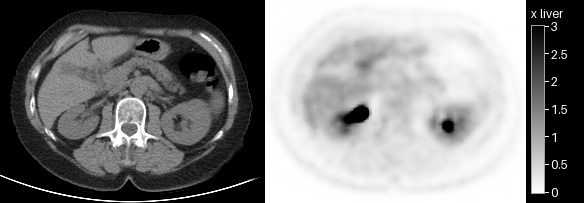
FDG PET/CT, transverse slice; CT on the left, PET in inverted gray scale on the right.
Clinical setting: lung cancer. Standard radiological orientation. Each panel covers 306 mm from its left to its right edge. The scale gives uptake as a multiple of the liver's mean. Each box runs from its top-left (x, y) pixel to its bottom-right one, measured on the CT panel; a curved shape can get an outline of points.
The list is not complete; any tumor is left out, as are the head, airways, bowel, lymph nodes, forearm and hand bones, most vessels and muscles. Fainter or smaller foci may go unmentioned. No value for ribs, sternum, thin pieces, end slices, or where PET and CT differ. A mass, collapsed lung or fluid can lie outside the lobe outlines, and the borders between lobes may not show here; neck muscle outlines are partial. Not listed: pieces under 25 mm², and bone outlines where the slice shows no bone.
The slice passes through the abdomen.
[{"structure": "gallbladder", "location": "(64, 64) to (82, 74)"}, {"structure": "left kidney", "location": "(161, 98) to (210, 145)", "uptake": "about 1.3 x liver"}, {"structure": "right kidney", "location": "(58, 105) to (98, 138)", "uptake": "about 1.5 x liver"}, {"structure": "liver", "location": "outline (117, 35) (132, 37) (135, 41) (130, 49) (108, 63) (99, 61) (92, 66) (63, 64) (65, 73) (77, 74) (94, 84) (95, 92) (89, 99) (61, 111) (50, 127) (47, 127) (38, 111) (37, 97) (41, 84) (55, 61) (84, 39) (87, 41) (87, 50) (92, 53) (93, 39)", "uptake": "mean uptake on this slice 1.0 times the whole liver's mean"}, {"structure": "pancreas", "location": "(102, 57) to (178, 90)", "uptake": "about 0.7 x liver"}, {"structure": "spleen", "location": "(213, 94) to (222, 110)"}, {"structure": "stomach with its contents", "location": "(132, 38) to (169, 60)", "uptake": "about 0.7 x liver"}, {"structure": "aorta", "location": "(129, 78) to (146, 95)", "uptake": "about 0.8 x liver"}, {"structure": "IVC", "location": "(110, 87) to (119, 92)"}, {"structure": "left paraspinal muscles", "location": "(133, 142) to (178, 172)", "uptake": "about 0.3 x liver"}, {"structure": "right paraspinal muscles", "location": "(77, 142) to (123, 172)", "uptake": "about 0.4 x liver"}, {"structure": "left psoas muscle", "location": "(148, 106) to (159, 133)"}, {"structure": "right psoas muscle", "location": "(101, 106) to (111, 130)"}, {"structure": "vertebra", "location": "(102, 98) to (156, 147)", "uptake": "about 0.7 x liver"}, {"structure": "right ribs", "location": "(33, 72) to (36, 77) and (31, 98) to (34, 112) and (45, 129) to (54, 139)"}, {"structure": "left ribs", "location": "(229, 87) to (232, 101) and (214, 131) to (222, 139)"}]
On PET there is increased uptake at (177, 118) to (189, 133), in or next to the left kidney (peak above the display maximum of 3 x liver). On PET there is increased uptake at (73, 105) to (103, 130), in or next to the right kidney (peak above the display maximum of 3 x liver).